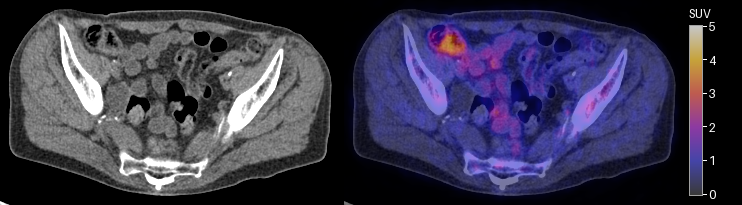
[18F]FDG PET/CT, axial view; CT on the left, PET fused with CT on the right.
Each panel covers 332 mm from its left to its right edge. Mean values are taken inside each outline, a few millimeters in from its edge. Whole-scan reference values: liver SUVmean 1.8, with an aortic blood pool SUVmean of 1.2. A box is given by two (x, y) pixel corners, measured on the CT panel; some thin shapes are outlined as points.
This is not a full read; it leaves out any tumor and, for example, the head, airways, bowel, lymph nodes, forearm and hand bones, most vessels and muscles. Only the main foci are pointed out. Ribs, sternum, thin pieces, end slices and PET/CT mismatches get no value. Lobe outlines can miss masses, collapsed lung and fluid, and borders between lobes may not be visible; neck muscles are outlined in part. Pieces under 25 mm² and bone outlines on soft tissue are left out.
Pelvic level.
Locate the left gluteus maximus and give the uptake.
Outline (301, 119) (308, 120) (308, 136) (299, 149) (250, 161) (211, 180) (204, 176) (207, 167) (250, 140) (276, 133); SUVmean 0.6.
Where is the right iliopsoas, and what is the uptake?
Outline (67, 27) (76, 31) (90, 53) (108, 62) (108, 75) (102, 81) (93, 78) (80, 63); SUVmean 1.0.
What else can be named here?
Right iliac vein: (110, 67)-(119, 76)
Right iliac artery: (110, 59)-(117, 66)
Right ilium: outline (60, 25) (80, 66) (99, 85) (102, 97) (99, 113) (90, 113) (84, 107) (64, 70); SUVmean 1.2
Left iliac vein: (221, 76)-(229, 89)
Left iliopsoas: outline (277, 40) (282, 42) (282, 46) (259, 78) (242, 92) (235, 92) (230, 87) (230, 74) (234, 68) (256, 64); SUVmean 0.8
Left gluteus minimus: outline (292, 53) (300, 57) (293, 83) (270, 109) (260, 113) (260, 108) (283, 75) (284, 59); SUVmean 0.7
Left ilium: outline (278, 50) (282, 50) (282, 63) (273, 92) (245, 126) (226, 138) (229, 130) (227, 116) (235, 100) (257, 83); SUVmean 1.5
Right gluteus medius: outline (35, 36) (42, 37) (46, 72) (71, 109) (85, 120) (85, 126) (69, 123) (41, 106) (27, 89) (24, 56) (27, 45); SUVmean 0.7
Right gluteus minimus: outline (49, 31) (56, 34) (60, 66) (79, 104) (73, 104) (67, 98) (50, 69) (46, 52); SUVmean 0.6
Right gluteus maximus: outline (24, 91) (31, 94) (61, 127) (111, 151) (116, 157) (119, 173) (109, 175) (86, 161) (38, 144) (27, 130); SUVmean 0.5
Left gluteus medius: outline (303, 56) (311, 57) (319, 71) (319, 90) (310, 112) (294, 123) (280, 124) (249, 135) (250, 128) (298, 86); SUVmean 0.7
Sacrum: (120, 153)-(206, 189); SUVmean 1.1